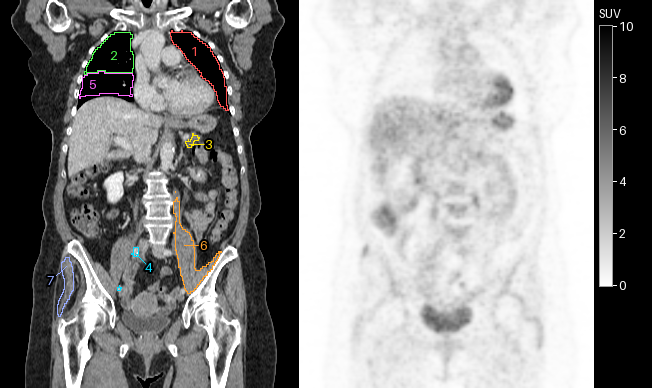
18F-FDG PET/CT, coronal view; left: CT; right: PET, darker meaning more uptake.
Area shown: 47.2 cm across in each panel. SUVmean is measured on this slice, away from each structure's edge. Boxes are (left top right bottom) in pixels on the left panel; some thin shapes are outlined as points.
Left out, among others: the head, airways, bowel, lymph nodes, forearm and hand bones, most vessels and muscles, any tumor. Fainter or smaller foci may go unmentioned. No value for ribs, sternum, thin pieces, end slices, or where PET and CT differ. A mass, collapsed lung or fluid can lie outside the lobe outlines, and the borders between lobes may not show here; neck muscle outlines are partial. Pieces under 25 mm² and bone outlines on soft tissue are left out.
The plane lies in the middle of the trunk.
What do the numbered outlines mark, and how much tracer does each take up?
1: left upper lobe, SUVmean about 0.5
2: right upper lobe, SUVmean about 0.5
3: pancreas
4: right iliac or femoral artery
5: right middle lobe, SUVmean about 0.5
6: left iliopsoas, SUVmean about 1.0 outside the focus
7: right gluteus medius, SUVmean about 0.9
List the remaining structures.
Left adrenal gland: (178 148 185 162)
Urinary bladder: (122 311 169 331); peak SUV 6.5 in this picture
Right kidney: (104 172 123 201); SUVmean about 2.2
Liver: (68 97 165 175); SUVmean about 2.6
Right lower lobe: outline 100,94 117,94 117,95 118,96 128,96 129,97 132,97 132,98 131,98 130,99 130,100 126,100 126,99 125,98 121,98 121,97 120,96 115,96 114,95 100,95 99,96 92,96 91,97 91,98 87,98 86,99 86,100 84,100 83,101 83,102 82,102 81,103 81,104 80,104 79,105 79,106 78,106 77,107 77,108 77,107 78,106 78,103 79,102 79,99 80,99 81,98 81,97 85,97 86,96 99,96 100,95
Stomach: (172 114 216 132); SUVmean about 3.8
Left thyroid lobe: (145 4 154 12) and (156 0 159 5)
Right thyroid lobe: (134 0 144 10)
Myocardium: outline 182,71 193,71 212,86 212,104 200,113 177,115 166,108 167,99 173,107 180,111 193,111 201,107 208,98 208,90 199,81 191,78 180,80; SUVmean about 2.5
Left atrium: (166 81 176 96)
Right atrium: (133 77 161 110); SUVmean about 1.3
Left ventricle: (167 79 207 110); SUVmean about 2.9
Aorta: (141 32 163 72) and (159 141 172 171); SUVmean about 1.9
Left iliac artery: (164 249 171 254)
Left external iliac artery: (180 289 184 293)
Left iliac vein: (152 246 163 258); SUVmean about 1.6
Left external iliac or femoral vein: (177 292 183 301)
Right common iliac vein: (139 238 146 250)
Right external iliac vein: (118 289 124 297)
Inferior vena cava: (133 142 150 164) and (141 105 147 111); SUVmean about 2.2
Portal and splenic vein: (114 135 130 151) and (181 135 188 141)
Pulmonary artery: (161 47 179 65); SUVmean about 2.0
Left gluteus medius: (225 259 242 314); SUVmean about 1.0
Left gluteus minimus: outline 220,270 224,270 223,293 224,299 231,309 231,316 228,316 225,306 220,301 216,291 216,279; SUVmean about 1.0
Right gluteus minimus: outline 74,261 79,262 83,268 85,290 79,303 71,309 67,316 63,316 68,307 72,305 78,290 79,283; SUVmean about 0.8
Right iliopsoas: outline 135,204 135,218 138,225 137,235 114,290 111,293 107,293 87,255 105,270 110,269 112,249 115,244 120,238 127,238 133,231; SUVmean about 1.2
Left ilium and acetabulum: outline 227,246 234,247 237,256 225,261 215,277 213,291 216,294 214,300 216,305 199,306 195,312 193,311 187,327 184,327 182,311 190,294 198,288 208,275 208,272 213,269; SUVmean about 1.3
Left inferior pubic (ischiopubic) ramus: (166 343 176 355)
Right ilium and acetabulum: outline 71,240 79,242 99,284 113,302 113,327 109,317 106,314 104,316 99,308 84,305 82,301 86,293 86,276 81,262 68,252 68,242; SUVmean about 1.4
Right inferior pubic (ischiopubic) ramus: (120 343 128 357)
Left clavicle: (157 7 190 27); SUVmean about 1.1
Right clavicle: (111 9 142 27); SUVmean about 1.3
Left femur: (195 302 240 387); SUVmean about 0.8
Right femur: (58 304 105 387); SUVmean about 0.8
Left humerus: (225 0 251 27); SUVmean about 0.7
Right humerus: (46 0 69 31); SUVmean about 0.7
Vertebrae (parts of four levels): (151 172 158 175) and (143 178 168 198) and (145 201 171 218) and (145 225 171 243); SUVmean about 2.6
Right ribs: (115 22 125 29) and (101 34 106 40) and (89 47 94 53) and (82 62 86 66) and (77 75 81 83) and (74 90 78 98) and (71 107 75 115) and (67 127 70 134) and (63 144 66 151) and (62 171 64 175)
Left ribs: (175 22 183 31) and (194 32 199 36) and (208 43 213 48) and (217 54 222 61) and (224 71 227 78) and (227 86 231 95) and (229 107 233 115) and (233 127 237 136) and (238 146 240 153) and (241 167 243 173)
Increased uptake in or close to the right kidney lies at (117 178 120 183); peak SUV 4.9 in this picture.
A focus of increased uptake lies in the left psoas, at (175 197 177 201); peak SUV 4.4 in this picture.
Further areas of uptake in the abdomen or pelvis: (79 206 96 226) and (82 221 86 224); brightest of these: peak SUV 5.4 in this picture.